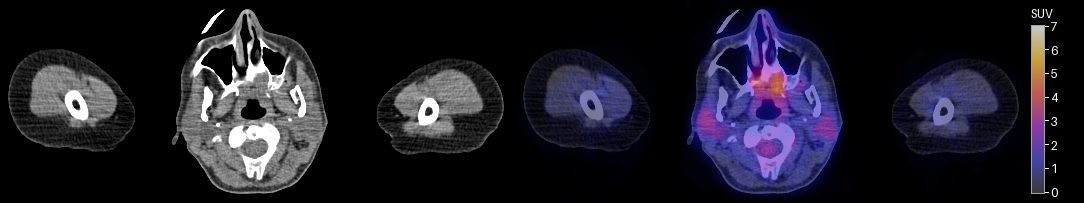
[18F]FDG PET/CT, axial view; CT on the left, PET fused with CT on the right.
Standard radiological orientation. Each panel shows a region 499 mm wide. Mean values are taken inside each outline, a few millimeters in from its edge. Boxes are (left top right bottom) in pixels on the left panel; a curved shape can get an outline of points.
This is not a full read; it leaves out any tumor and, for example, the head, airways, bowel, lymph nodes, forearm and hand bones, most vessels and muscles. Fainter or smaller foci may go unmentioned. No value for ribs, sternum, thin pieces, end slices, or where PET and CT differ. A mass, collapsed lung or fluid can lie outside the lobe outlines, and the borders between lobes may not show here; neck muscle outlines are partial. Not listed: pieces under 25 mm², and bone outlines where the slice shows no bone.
Level of the upper cervical spine.
The left humerus is at (418 98 438 125), SUVmean 0.7. The right humerus is at (65 90 87 119), SUVmean 0.6. The cervical vertebrae (parts of two levels) are at (265 124 278 136) and (230 126 242 147) and outline 250,126 264,128 278,137 259,179 255,171 248,176 243,157 256,160 267,153 270,144 264,137 253,139 248,136 and (213 135 221 140), SUVmean 2.0.
Focal uptake at the level of the upper neck, near the midline, in front of the spine, at (236 71 269 100): peak SUV 4.9 in this picture.